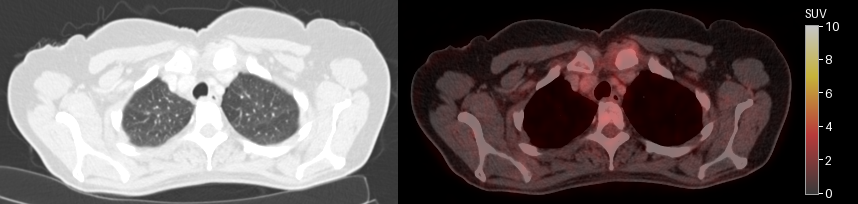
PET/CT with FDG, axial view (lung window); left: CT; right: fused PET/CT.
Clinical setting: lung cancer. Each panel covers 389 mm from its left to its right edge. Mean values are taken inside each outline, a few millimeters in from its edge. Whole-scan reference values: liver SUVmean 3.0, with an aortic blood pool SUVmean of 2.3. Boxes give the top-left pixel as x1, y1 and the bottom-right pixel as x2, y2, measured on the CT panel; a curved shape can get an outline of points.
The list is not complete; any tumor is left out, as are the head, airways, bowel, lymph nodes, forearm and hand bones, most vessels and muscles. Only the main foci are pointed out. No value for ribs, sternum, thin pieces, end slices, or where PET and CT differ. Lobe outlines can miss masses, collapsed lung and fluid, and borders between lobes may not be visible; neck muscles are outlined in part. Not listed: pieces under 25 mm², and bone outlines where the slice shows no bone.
Thoracic level.
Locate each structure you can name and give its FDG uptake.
Anatomy and uptake:
- Left upper lobe: x1=220 y1=73 x2=298 y2=144; SUVmean 0.7, well below the liver
- Right upper lobe: x1=122 y1=77 x2=193 y2=146; SUVmean 0.7, well below the liver
- Left deep back muscles: x1=214 y1=144 x2=244 y2=167; SUVmean 0.7
- Right deep back muscles: x1=171 y1=144 x2=204 y2=167; SUVmean 0.9
- Left clavicle: x1=213 y1=47 x2=236 y2=69; SUVmean 1.7
- Right clavicle: x1=164 y1=51 x2=191 y2=72; SUVmean 1.7
- Left scapula: outline 347,99 350,103 339,112 331,140 331,151 344,159 343,164 336,167 329,158 324,157 308,165 301,177 297,176 298,166 315,158 324,147 332,129 334,106
- Right scapula: outline 62,111 76,120 83,139 95,151 122,163 129,174 124,181 106,159 90,153 80,161 82,178 73,174 77,156 72,133 56,119; SUVmean 0.7
- Vertebra: outline 207,102 218,108 221,126 219,129 207,121 196,132 207,139 217,133 226,134 226,138 213,148 209,161 207,151 196,141 179,141 180,137 194,132 197,105; SUVmean 2.0
- Right ribs: x1=134 y1=67 x2=156 y2=89 and x1=113 y1=111 x2=121 y2=130 and x1=119 y1=144 x2=138 y2=155
- Left ribs: x1=247 y1=59 x2=270 y2=78 and x1=294 y1=91 x2=307 y2=109 and x1=299 y1=124 x2=309 y2=140 and x1=245 y1=143 x2=286 y2=155